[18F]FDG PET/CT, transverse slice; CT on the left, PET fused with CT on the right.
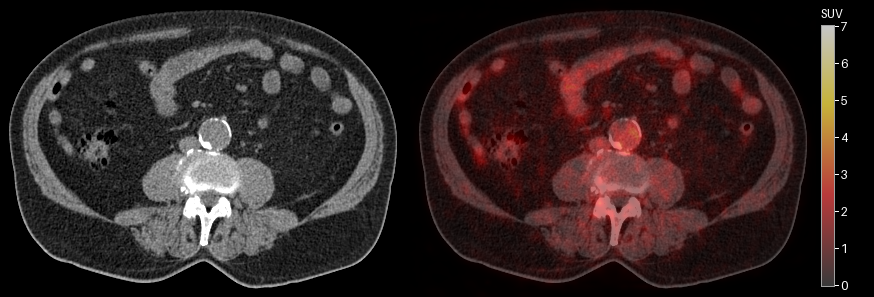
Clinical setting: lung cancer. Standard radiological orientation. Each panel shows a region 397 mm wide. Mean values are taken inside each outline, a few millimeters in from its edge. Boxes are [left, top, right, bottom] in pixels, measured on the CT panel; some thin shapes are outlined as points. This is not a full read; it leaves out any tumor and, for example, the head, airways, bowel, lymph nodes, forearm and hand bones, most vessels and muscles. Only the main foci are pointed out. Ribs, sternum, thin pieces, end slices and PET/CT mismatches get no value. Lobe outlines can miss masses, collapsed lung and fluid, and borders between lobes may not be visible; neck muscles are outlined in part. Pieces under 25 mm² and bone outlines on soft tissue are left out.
Abdomen.
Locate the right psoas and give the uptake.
At [147, 155, 178, 199]; SUVmean 1.0.
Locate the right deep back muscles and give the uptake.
At [137, 212, 198, 255]; SUVmean 0.9.
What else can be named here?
Aorta: [199, 119, 230, 148]; SUVmean 2.2
Left deep back muscles: [213, 214, 270, 258]; SUVmean 0.9
Left psoas: [240, 159, 272, 204]; SUVmean 1.3
Vertebrae (parts of two levels): [190, 185, 209, 190] and [183, 195, 198, 216] and [219, 197, 230, 214] and [190, 203, 226, 244]; SUVmean 1.8
Inferior vena cava: [179, 135, 198, 150]